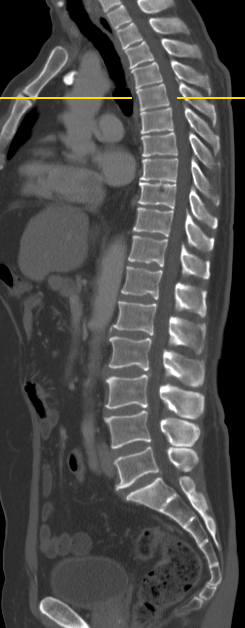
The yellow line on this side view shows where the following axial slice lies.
The line crosses the T5 vertebral body.
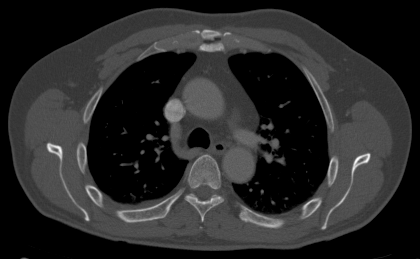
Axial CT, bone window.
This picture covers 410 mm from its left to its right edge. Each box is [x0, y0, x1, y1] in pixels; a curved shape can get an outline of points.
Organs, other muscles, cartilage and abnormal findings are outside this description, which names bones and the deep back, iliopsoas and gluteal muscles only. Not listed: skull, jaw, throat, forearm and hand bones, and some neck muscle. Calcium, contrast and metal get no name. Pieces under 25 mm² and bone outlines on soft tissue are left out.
| Structure | Location |
|---|---|
| T5 vertebra | [187, 155, 220, 189] and outline 186,196 197,198 198,201 209,201 220,196 223,201 210,207 201,221 200,213 193,204 184,198 |
| left 3rd rib | outline 301,65 310,71 319,85 330,108 333,129 327,123 317,93 |
| left 4th rib | [329, 156, 337, 184] |
| left 5th rib | [301, 198, 320, 218] |
| left 6th rib | [237, 205, 283, 227] |
| right 2nd rib | [138, 42, 162, 58] |
| right 3rd rib | [84, 87, 102, 121] |
| right 4th rib | [77, 142, 85, 172] |
| right 5th rib | [86, 185, 100, 206] |
| right 6th rib | outline 183,188 163,217 124,221 117,215 118,210 153,207 |
| sternum | [197, 29, 227, 51] |
| left scapula | outline 364,153 369,153 369,160 355,169 348,193 330,213 325,227 322,228 328,212 342,198 350,184 351,168 355,158 |
| right scapula | outline 48,143 61,147 63,180 74,200 86,211 87,220 67,193 59,173 59,159 48,151 |
| left deep back muscles | [207, 207, 239, 232] |
| right deep back muscles | [166, 205, 197, 231] |